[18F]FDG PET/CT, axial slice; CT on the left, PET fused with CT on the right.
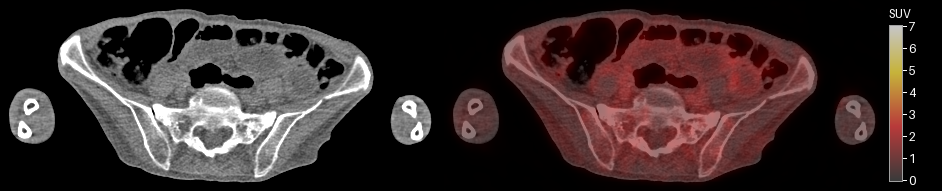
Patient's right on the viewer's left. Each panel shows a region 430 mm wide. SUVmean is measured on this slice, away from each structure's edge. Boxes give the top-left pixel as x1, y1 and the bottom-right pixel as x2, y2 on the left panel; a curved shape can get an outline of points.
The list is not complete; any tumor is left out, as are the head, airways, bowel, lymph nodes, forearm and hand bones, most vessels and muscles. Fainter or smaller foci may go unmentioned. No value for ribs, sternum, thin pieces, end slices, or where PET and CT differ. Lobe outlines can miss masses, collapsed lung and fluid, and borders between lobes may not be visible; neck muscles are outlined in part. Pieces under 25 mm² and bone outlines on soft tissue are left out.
Pelvis.
Right iliac artery at x1=177 y1=75 x2=188 y2=85. Left iliac vein x1=240 y1=89 x2=264 y2=105: SUVmean 1.6. Right iliac vein at x1=175 y1=86 x2=185 y2=96. The left deep back muscles are at x1=215 y1=151 x2=250 y2=177, SUVmean 1.0. The right deep back muscles are at x1=174 y1=149 x2=205 y2=173, SUVmean 1.0. Left gluteus maximus: x1=279 y1=157 x2=290 y2=165. Right gluteus maximus at x1=126 y1=138 x2=145 y2=157. Left gluteus medius outline 349,94 355,94 350,105 326,120 293,153 283,153 283,144 303,118 329,101: SUVmean 0.8. Right gluteus medius outline 66,69 110,95 136,124 139,139 129,137 88,91 71,82 66,77: SUVmean 0.7. Left psoas x1=259 y1=78 x2=284 y2=100: SUVmean 0.8. Left iliacus at outline 334,83 339,83 339,85 310,105 296,110 283,110 282,104 313,97. The right iliopsoas is at x1=105 y1=69 x2=176 y2=102, SUVmean 1.0. The left ilium is at outline 357,55 370,72 367,88 329,97 324,105 317,105 295,120 279,144 267,173 255,176 255,154 277,117 288,112 305,111 320,97 336,91 348,77, SUVmean 1.2. The right ilium is at outline 72,35 79,35 82,54 98,77 123,97 150,106 153,119 170,149 167,170 157,165 146,150 131,109 104,85 70,63 62,62 60,47, SUVmean 1.1. Sacrum x1=154 y1=98 x2=274 y2=156: SUVmean 1.3. The vertebra is at x1=212 y1=87 x2=233 y2=97.